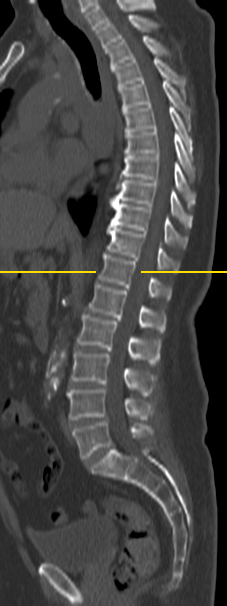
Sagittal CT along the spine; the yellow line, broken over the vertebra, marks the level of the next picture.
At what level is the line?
The line runs through the body of T12.
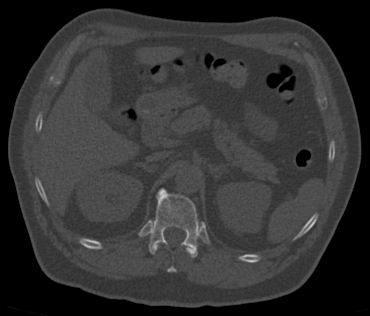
Transverse CT slice, bone window.
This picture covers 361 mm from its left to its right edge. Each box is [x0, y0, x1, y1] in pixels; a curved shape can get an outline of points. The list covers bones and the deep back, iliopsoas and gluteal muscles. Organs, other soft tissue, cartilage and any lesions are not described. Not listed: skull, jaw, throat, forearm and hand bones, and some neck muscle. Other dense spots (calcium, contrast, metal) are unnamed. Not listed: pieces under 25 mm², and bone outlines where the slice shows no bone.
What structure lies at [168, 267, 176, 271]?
Part of T11.
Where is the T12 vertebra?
At [149, 192, 197, 257].
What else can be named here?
Left 11th rib: [240, 255, 260, 261]
Right 10th rib: [35, 176, 48, 204]
Right 11th rib: [78, 238, 100, 247]
Right 8th rib: [49, 79, 57, 86]
Right deep back muscles: [91, 244, 165, 274]
Left deep back muscles: [180, 252, 254, 284]
Right 9th rib: [35, 111, 42, 130]
Left 10th rib: [294, 213, 317, 238]
Left 9th rib: [329, 139, 334, 160]
Left 12th rib: [199, 223, 208, 242]
Left 8th rib: [318, 96, 327, 104]
Right 12th rib: [139, 221, 151, 235]